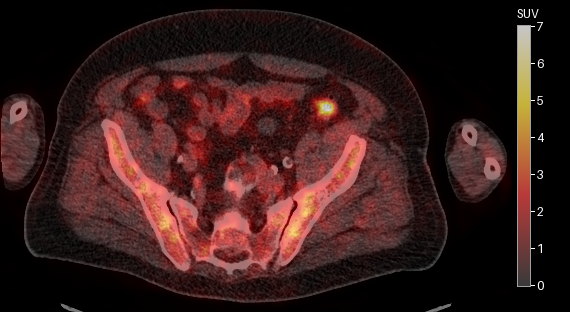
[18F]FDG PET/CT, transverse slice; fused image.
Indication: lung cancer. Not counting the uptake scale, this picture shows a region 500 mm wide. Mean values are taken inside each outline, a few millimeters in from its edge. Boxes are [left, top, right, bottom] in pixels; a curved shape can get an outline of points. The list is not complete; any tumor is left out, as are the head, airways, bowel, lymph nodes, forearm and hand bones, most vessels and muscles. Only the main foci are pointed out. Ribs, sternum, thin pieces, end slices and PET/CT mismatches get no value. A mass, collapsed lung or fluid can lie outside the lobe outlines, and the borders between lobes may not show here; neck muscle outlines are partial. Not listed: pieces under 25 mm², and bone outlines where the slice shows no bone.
The slice passes through the pelvis.
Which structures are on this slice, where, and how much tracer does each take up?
On this slice:
- Left iliac artery: [283, 156, 293, 167]
- Right iliac artery: [178, 155, 185, 161]
- Left iliac vein: [260, 168, 285, 192]; mean SUV 1.7
- Right iliac vein: [183, 156, 196, 171]
- Left paraspinal muscles: [248, 269, 257, 275]
- Right paraspinal muscles: [197, 262, 223, 277]; mean SUV 0.8
- Left gluteus maximus: [291, 233, 400, 272]; mean SUV 0.6
- Right gluteus maximus: outline 71,218 108,222 139,236 165,259 165,268 158,268 130,252 80,237 71,229; mean SUV 0.5
- Left gluteus medius: [312, 161, 408, 238]; mean SUV 1.0
- Right gluteus medius: outline 78,139 85,142 88,158 100,183 139,210 148,224 146,231 132,228 111,215 84,214 64,206 61,192 71,161 71,147; mean SUV 0.9
- Left gluteus minimus: outline 372,147 384,150 388,156 388,163 380,170 373,186 365,194 331,207 332,199 358,180; mean SUV 0.9
- Right gluteus minimus: outline 91,128 99,130 106,158 133,192 134,200 124,197 107,183 95,166 87,151 86,136; mean SUV 1.1
- Left iliopsoas muscle: [294, 118, 368, 184]; mean SUV 1.2
- Right iliopsoas muscle: [112, 112, 176, 181]; mean SUV 1.0
- Left iliac bone: outline 352,135 365,141 356,178 323,207 291,260 278,264 280,241 297,206 295,193 322,178 334,166; mean SUV 2.8
- Right iliac bone: outline 104,119 114,122 122,130 126,146 140,169 170,195 166,207 176,221 177,234 188,258 187,269 178,268 164,254 140,199 112,166 109,145 101,126; mean SUV 2.7
- Sacrum: [171, 198, 291, 274] and [224, 181, 250, 197]; mean SUV 2.2
Further areas of uptake in the abdomen or pelvis: [318, 102, 333, 113]; peak above the display maximum of SUV 7.